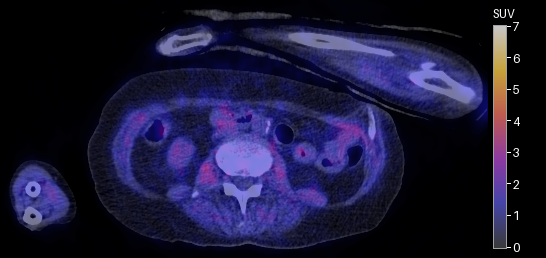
18F-FDG PET/CT, transverse slice; PET fused with CT.
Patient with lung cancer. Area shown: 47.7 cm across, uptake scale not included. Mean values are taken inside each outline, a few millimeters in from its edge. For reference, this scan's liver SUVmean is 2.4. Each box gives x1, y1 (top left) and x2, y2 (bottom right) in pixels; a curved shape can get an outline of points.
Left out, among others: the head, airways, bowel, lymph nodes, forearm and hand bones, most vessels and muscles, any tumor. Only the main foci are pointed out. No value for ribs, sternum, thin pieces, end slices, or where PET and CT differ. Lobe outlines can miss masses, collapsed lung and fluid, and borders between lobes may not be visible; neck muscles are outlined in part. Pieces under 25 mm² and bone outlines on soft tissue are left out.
The slice passes through the abdomen.
[{"structure": "right kidney", "location": "x1=167 y1=137 x2=193 y2=168", "uptake": "SUVmean 2.0, below the liver"}, {"structure": "aorta", "location": "x1=251 y1=116 x2=269 y2=133", "uptake": "SUVmean 1.4, below the liver"}, {"structure": "left deep back muscles", "location": "x1=250 y1=194 x2=299 y2=232", "uptake": "SUVmean 1.4"}, {"structure": "right deep back muscles", "location": "x1=187 y1=196 x2=239 y2=233", "uptake": "SUVmean 1.4"}, {"structure": "left psoas", "location": "x1=274 y1=157 x2=287 y2=182"}, {"structure": "right psoas", "location": "x1=196 y1=154 x2=215 y2=184", "uptake": "SUVmean 2.6"}, {"structure": "vertebra", "location": "x1=216 y1=143 x2=272 y2=176 and x1=225 y1=185 x2=259 y2=213", "uptake": "SUVmean 1.5"}]